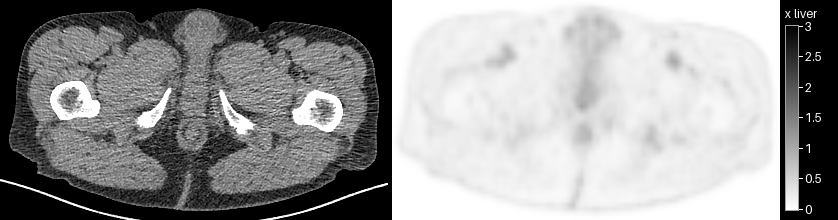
PET/CT with FDG, axial view; left: CT; right: PET, darker meaning more uptake.
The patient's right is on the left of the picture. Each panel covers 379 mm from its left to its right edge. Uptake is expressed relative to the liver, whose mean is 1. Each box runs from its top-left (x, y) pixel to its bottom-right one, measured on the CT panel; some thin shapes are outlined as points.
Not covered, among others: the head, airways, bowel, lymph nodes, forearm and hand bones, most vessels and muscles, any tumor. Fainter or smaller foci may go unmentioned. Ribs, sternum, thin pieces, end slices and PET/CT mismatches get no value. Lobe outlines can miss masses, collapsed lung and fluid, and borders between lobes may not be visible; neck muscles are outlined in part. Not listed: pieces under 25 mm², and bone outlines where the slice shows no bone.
Pelvic level.
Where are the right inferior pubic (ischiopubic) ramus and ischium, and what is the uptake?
Outline (168, 88) (169, 94) (160, 118) (152, 126) (141, 126) (138, 123) (139, 116) (145, 111) (152, 110) (164, 97); mean uptake 0.2 times the liver's.
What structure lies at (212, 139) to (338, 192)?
Left gluteus maximus, mean uptake 0.2 times the liver's.
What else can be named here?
Left femur: (293, 90) to (342, 131); mean uptake 0.1 times the liver's
Left inferior pubic (ischiopubic) ramus and ischium: outline (221, 88) (232, 109) (254, 124) (252, 129) (247, 129) (244, 134) (239, 134) (225, 117) (219, 95); mean uptake 0.2 times the liver's
Right femur: (50, 80) to (98, 119); mean uptake 0.1 times the liver's
Right gluteus maximus: (45, 128) to (161, 187); mean uptake 0.2 times the liver's